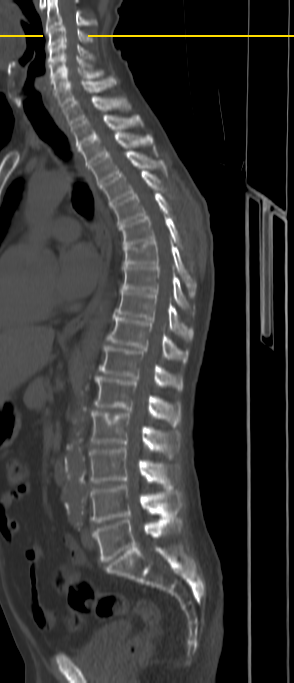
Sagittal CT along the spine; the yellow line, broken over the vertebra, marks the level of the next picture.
The slice is at C3.
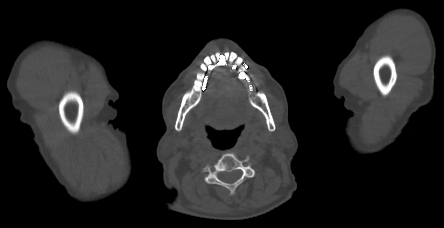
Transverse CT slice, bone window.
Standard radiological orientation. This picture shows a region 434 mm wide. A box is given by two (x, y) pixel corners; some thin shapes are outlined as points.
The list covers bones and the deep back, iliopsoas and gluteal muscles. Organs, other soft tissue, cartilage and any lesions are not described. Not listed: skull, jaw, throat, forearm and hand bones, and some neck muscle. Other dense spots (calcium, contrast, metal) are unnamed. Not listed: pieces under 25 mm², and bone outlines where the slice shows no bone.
| Structure | Location |
|---|---|
| C3 | (203, 153)-(254, 193) |
| left humerus | (373, 54)-(396, 96) |
| right humerus | (58, 89)-(83, 134) |